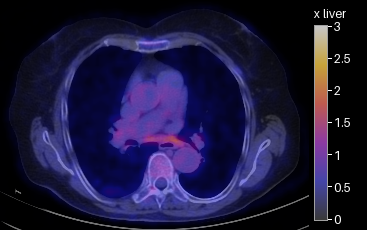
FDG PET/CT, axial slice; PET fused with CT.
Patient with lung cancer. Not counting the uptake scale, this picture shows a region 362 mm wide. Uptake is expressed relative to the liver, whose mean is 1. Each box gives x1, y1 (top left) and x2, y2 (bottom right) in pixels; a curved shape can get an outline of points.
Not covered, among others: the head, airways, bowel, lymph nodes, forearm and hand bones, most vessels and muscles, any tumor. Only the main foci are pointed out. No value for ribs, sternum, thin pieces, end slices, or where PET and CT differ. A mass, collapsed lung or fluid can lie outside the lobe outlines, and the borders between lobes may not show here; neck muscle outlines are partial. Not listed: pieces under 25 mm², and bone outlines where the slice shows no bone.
The slice passes through the chest.
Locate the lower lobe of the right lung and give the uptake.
At x1=87 y1=142 x2=157 y2=197; about 0.4 x liver.
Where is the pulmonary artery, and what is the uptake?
Outline 160,70 168,70 179,78 180,89 175,108 152,133 121,140 120,132 160,107 157,86 157,73 and x1=197 y1=139 x2=202 y2=146; about 0.8 x liver.
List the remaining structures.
Left paraspinal muscles: x1=164 y1=197 x2=189 y2=210; about 0.5 x liver
Left ribs: x1=232 y1=71 x2=243 y2=85 and x1=243 y1=99 x2=249 y2=115 and x1=242 y1=132 x2=248 y2=155 and outline 176,175 179,184 186,192 201,199 218,195 233,178 236,179 223,197 210,202 195,202 187,199 175,186 173,179
Upper lobe of the left lung: x1=156 y1=46 x2=244 y2=154; about 0.3 x liver
Middle lobe of the right lung: x1=69 y1=86 x2=119 y2=142
Upper lobe of the right lung: x1=69 y1=46 x2=140 y2=100 and outline 71,105 76,110 87,136 92,141 109,144 96,160 89,175 83,172 74,146 69,109; about 0.2 x liver
Right ribs: x1=66 y1=72 x2=72 y2=88 and x1=62 y1=102 x2=66 y2=118 and x1=64 y1=132 x2=71 y2=150 and x1=76 y1=166 x2=109 y2=203 and x1=132 y1=177 x2=147 y2=200
Aorta: x1=131 y1=83 x2=159 y2=110 and x1=173 y1=147 x2=200 y2=173; about 0.8 x liver
Right paraspinal muscles: x1=129 y1=198 x2=156 y2=210
Sternum: x1=135 y1=40 x2=167 y2=52
Left scapula: x1=240 y1=140 x2=269 y2=184
Vertebrae (parts of two levels): outline 156,153 165,155 169,160 172,184 185,201 170,191 152,193 138,202 135,201 149,184 148,164 and x1=155 y1=194 x2=165 y2=206
Lower lobe of the left lung: x1=179 y1=142 x2=239 y2=197; about 0.3 x liver
Right scapula: x1=43 y1=132 x2=73 y2=174